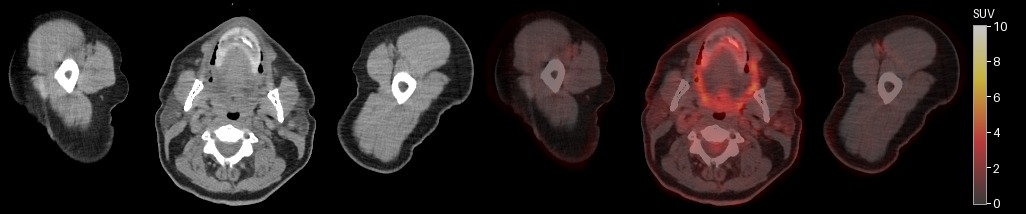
FDG PET/CT, axial slice; left: CT; right: fused PET/CT.
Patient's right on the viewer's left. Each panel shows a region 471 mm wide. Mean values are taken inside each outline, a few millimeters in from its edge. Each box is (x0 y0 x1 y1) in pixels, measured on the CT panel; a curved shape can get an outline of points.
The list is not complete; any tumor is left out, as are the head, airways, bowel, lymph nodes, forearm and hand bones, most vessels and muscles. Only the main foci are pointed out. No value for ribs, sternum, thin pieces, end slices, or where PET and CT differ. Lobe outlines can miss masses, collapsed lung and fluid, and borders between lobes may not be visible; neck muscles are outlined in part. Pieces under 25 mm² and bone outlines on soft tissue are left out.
Level of the upper cervical spine.
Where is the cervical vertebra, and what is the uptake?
At (215 125 242 140) and outline 205,132 208,132 216,150 224,159 234,156 250,137 250,133 257,140 250,143 251,152 248,155 231,165 227,162 223,164 206,151 208,140 202,137; SUVmean 1.5.
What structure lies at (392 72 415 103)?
Left humerus, SUVmean 0.7.
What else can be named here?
Right humerus: (56 58 77 91); SUVmean 0.5
An area of increased uptake lies at the level of the upper neck, over 4 cm in front of the spine, near the midline, covering (208 53 271 110); peak SUV 4.9 in this picture. Focal uptake at the level of the upper neck, over 4 cm in front of the spine, at (236 40 254 52): peak SUV 3.8 in this picture.